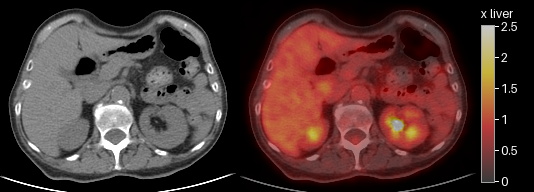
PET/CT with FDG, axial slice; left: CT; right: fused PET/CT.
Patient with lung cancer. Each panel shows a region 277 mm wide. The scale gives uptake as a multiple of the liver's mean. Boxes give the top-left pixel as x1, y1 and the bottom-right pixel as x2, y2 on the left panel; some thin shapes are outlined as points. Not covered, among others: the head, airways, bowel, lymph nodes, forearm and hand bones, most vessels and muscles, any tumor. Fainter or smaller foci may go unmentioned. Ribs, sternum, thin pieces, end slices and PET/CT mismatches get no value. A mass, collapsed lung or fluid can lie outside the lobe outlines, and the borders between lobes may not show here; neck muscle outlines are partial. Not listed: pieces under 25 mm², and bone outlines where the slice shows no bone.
Abdomen.
On this slice:
- Gallbladder: x1=60 y1=70 x2=68 y2=77
- Left kidney: x1=140 y1=105 x2=187 y2=147; mean uptake 1.1 times the liver's
- Right kidney: x1=59 y1=119 x2=88 y2=150; mean uptake 1.3 times the liver's
- Liver: x1=22 y1=25 x2=130 y2=156; here 1.0 times the whole liver's mean
- Pancreas: x1=99 y1=55 x2=137 y2=78; mean uptake 0.6 times the liver's
- Spleen: x1=192 y1=119 x2=212 y2=142
- Stomach: x1=100 y1=33 x2=157 y2=59; mean uptake 0.5 times the liver's
- Aorta: x1=110 y1=86 x2=129 y2=101; mean uptake 0.8 times the liver's
- Inferior vena cava: x1=85 y1=84 x2=105 y2=102; mean uptake 0.8 times the liver's
- Left deep back muscles: x1=122 y1=146 x2=163 y2=169; mean uptake 0.3 times the liver's
- Right deep back muscles: x1=64 y1=152 x2=113 y2=171; mean uptake 0.4 times the liver's
- Vertebra: x1=95 y1=105 x2=132 y2=169; mean uptake 0.6 times the liver's
- Right ribs: x1=27 y1=60 x2=31 y2=70 and x1=23 y1=80 x2=29 y2=88 and x1=16 y1=103 x2=20 y2=114 and x1=28 y1=142 x2=38 y2=151 and x1=67 y1=155 x2=78 y2=159
- Left ribs: x1=207 y1=64 x2=212 y2=73 and x1=213 y1=83 x2=217 y2=90 and x1=216 y1=110 x2=221 y2=120 and x1=192 y1=142 x2=203 y2=150 and x1=155 y1=150 x2=166 y2=154
Increased uptake in or close to the left kidney lies at x1=151 y1=119 x2=163 y2=131; peak above 2.5 times the liver's mean, the top of the scale.